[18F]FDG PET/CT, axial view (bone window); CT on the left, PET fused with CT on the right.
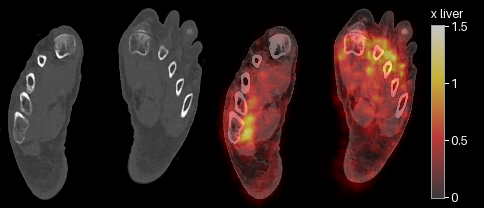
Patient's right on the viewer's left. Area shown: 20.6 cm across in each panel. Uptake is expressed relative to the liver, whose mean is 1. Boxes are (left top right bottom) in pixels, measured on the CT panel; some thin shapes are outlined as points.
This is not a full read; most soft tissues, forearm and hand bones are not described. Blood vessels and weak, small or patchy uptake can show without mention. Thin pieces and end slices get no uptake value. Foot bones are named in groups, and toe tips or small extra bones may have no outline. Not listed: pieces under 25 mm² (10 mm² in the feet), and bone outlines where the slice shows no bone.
The slice passes through the ankles or feet.
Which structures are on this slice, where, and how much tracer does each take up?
Left metatarsal bones (129 30 150 56) and (180 94 191 121) and (175 79 184 98) and (159 45 168 61) and (168 60 176 78): mean uptake 0.5 times the liver's. Right metatarsal bones, (14 71 35 141) and (54 34 75 58) and (37 54 45 68), mean uptake 0.2 times the liver's. Left toe bones at (139 26 145 30).
There is a focus of increased uptake in the left ankle or foot, next to the left metatarsal bones (peak uptake 1.3 times the liver's mean), at (151 39 188 71). Focal uptake in the right ankle or foot, next to the right metatarsal bones, at (26 115 39 141): peak uptake 1.2 times the liver's mean. Blood vessels and other physiologic uptake can look like this, as can disease.